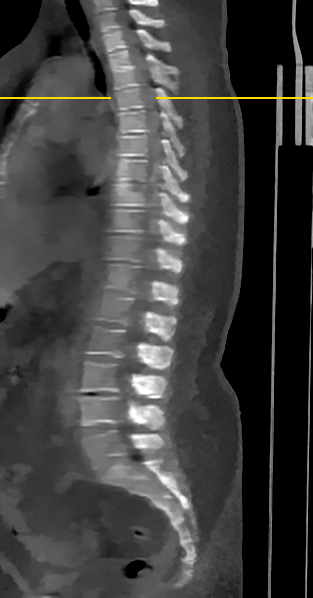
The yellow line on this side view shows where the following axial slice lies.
The line runs through the body of T5.
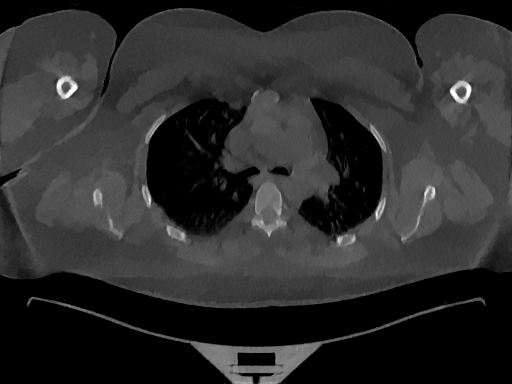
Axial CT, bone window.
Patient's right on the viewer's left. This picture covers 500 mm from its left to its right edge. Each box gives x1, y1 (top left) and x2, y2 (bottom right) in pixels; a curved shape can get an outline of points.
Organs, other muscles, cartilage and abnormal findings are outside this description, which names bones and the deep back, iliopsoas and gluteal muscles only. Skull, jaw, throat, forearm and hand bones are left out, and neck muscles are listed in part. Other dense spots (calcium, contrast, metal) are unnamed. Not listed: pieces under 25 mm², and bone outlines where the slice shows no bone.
| Structure | Location |
|---|---|
| T5 vertebra | x1=255 y1=183 x2=281 y2=214 and x1=252 y1=220 x2=284 y2=236 |
| left 3rd rib | x1=369 y1=123 x2=385 y2=151 |
| left 4th rib | x1=375 y1=196 x2=385 y2=220 |
| left 5th rib | x1=332 y1=233 x2=354 y2=246 |
| right 3rd rib | x1=146 y1=113 x2=165 y2=142 |
| right 4th rib | x1=141 y1=186 x2=150 y2=206 |
| right 5th rib | x1=166 y1=226 x2=185 y2=242 |
| left humerus | x1=451 y1=79 x2=472 y2=104 |
| right humerus | x1=57 y1=74 x2=77 y2=98 |
| left scapula | outline 428,185 435,188 435,197 424,208 417,231 406,240 402,240 402,237 412,231 418,222 419,212 424,202 425,189 |
| right scapula | outline 95,188 99,188 102,192 103,208 108,211 112,225 122,232 122,236 116,236 109,230 106,212 93,205 92,192 |
| left deep back muscles | x1=274 y1=230 x2=308 y2=252 |
| right deep back muscles | x1=226 y1=229 x2=265 y2=256 |